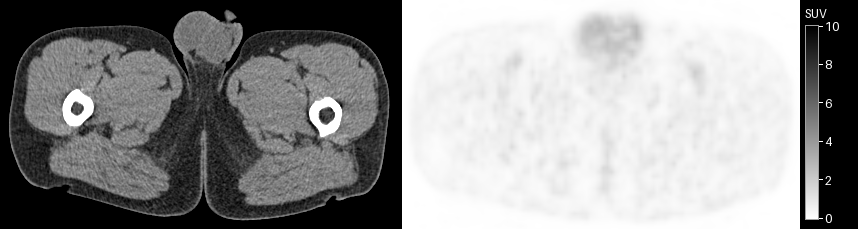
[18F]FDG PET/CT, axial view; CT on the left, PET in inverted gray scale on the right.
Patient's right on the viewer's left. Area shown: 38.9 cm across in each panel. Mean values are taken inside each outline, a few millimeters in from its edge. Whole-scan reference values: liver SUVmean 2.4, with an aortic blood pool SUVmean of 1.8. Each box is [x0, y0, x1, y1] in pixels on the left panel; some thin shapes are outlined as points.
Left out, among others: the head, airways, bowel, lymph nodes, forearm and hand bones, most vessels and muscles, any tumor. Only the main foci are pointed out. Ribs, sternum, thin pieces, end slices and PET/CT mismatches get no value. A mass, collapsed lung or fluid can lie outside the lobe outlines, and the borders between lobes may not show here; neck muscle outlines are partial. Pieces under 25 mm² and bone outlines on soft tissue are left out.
Upper thighs.
| Structure | Location | Uptake |
|---|---|---|
| left gluteus maximus | [247, 147, 353, 197] | mean SUV 0.5 |
| right gluteus maximus | [55, 138, 162, 194] | mean SUV 0.5 |
| left femur | [309, 97, 341, 136] | mean SUV 0.6 |
| right femur | [62, 89, 93, 126] | mean SUV 0.5 |